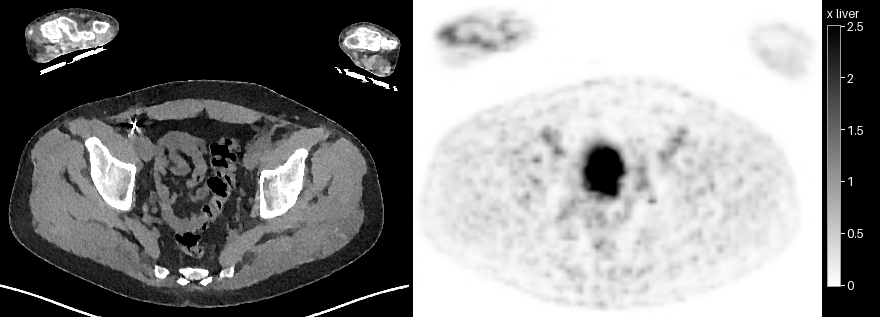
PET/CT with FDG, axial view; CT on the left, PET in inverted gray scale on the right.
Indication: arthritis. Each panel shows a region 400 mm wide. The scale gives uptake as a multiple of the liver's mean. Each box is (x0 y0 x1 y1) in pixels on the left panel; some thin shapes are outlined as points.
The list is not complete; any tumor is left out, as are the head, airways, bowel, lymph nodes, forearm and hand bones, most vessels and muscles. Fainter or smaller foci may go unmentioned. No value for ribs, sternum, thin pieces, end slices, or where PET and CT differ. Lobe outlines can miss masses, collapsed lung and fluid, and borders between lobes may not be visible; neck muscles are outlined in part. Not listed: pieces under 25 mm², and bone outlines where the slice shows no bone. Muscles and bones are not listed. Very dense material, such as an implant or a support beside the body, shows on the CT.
The slice passes through the pelvis.
Structures:
- Left external iliac or femoral artery: (258 136 270 147)
- Right external iliac or femoral artery: (128 133 141 144)
- Left external iliac or femoral vein: (244 143 260 169); mean uptake 0.9 times the liver's
- Right external iliac vein: (138 139 154 161); mean uptake 1.1 times the liver's
There is also increased uptake at (171 147 210 195) (peak above 2.5 times the liver's mean, the top of the scale).